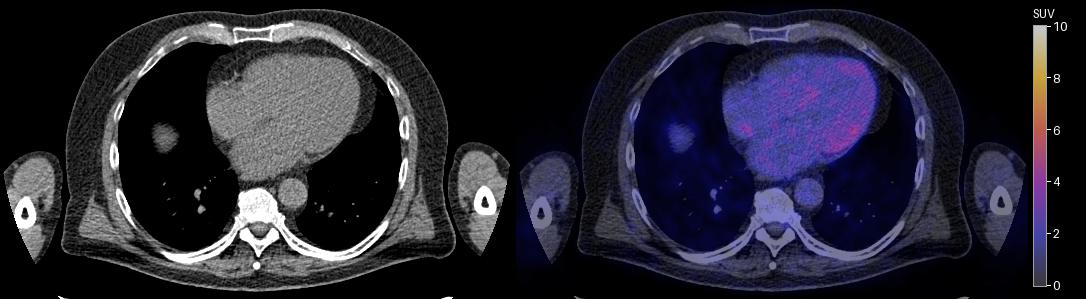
PET/CT with FDG, axial slice; CT on the left, PET fused with CT on the right.
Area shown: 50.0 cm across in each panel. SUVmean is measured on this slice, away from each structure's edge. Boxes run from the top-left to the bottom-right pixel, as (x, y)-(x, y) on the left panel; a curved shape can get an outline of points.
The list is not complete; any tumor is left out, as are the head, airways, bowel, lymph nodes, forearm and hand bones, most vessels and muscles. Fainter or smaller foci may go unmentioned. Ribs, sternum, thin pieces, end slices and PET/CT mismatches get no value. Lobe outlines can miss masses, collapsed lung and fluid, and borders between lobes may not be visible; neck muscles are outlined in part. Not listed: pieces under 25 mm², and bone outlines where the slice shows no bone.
Thoracic level.
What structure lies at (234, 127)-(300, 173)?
Left atrium, mean SUV 2.1.
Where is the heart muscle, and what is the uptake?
Outline (324, 59) (340, 60) (353, 71) (359, 83) (359, 106) (353, 124) (339, 144) (322, 155) (304, 158) (303, 153) (327, 139) (345, 116) (351, 98) (348, 76) (337, 67) (318, 70) (305, 82) (290, 106) (271, 119) (268, 113) (298, 73); mean SUV 2.9.
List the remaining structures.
Vertebrae (parts of three levels): (240, 190)-(279, 224) and (241, 230)-(251, 236) and (268, 230)-(277, 235) and outline (240, 233) (255, 240) (267, 239) (277, 234) (277, 239) (264, 247) (257, 255) (254, 247) (245, 239) (240, 238) and (254, 262)-(259, 269)
Lower lobe of the left lung: (297, 139)-(399, 249); mean SUV 0.6
Right atrium: (204, 83)-(265, 141); mean SUV 2.0
Upper lobe of the left lung: outline (374, 74) (382, 80) (393, 99) (399, 138) (397, 141) (358, 139) (338, 147) (346, 137) (364, 131) (374, 116) (380, 90); mean SUV 0.4
Left ventricle: (271, 68)-(350, 153); mean SUV 2.3
Right humerus: (15, 196)-(35, 228); mean SUV 0.7
Left humerus: (474, 186)-(495, 215); mean SUV 0.5
Right ventricle: (237, 53)-(322, 113); mean SUV 2.0
Left paraspinal muscles: (263, 247)-(308, 270); mean SUV 0.7
Sternum: (232, 26)-(273, 42)
Aorta: (278, 179)-(307, 207); mean SUV 1.7
Lower lobe of the right lung: (118, 110)-(237, 250); mean SUV 0.7
Left ribs: (348, 50)-(370, 64) and (388, 79)-(399, 96) and (400, 117)-(408, 139) and (398, 159)-(407, 189) and outline (281, 218) (296, 238) (331, 253) (356, 247) (381, 225) (387, 224) (362, 252) (348, 258) (331, 259) (305, 254) (290, 246) (277, 227)
Middle lobe of the right lung: (124, 43)-(230, 139); mean SUV 0.6
Right ribs: (138, 54)-(159, 76) and (114, 103)-(123, 121) and (111, 145)-(119, 169) and (117, 190)-(136, 227) and outline (237, 217) (242, 226) (232, 241) (212, 256) (196, 261) (178, 261) (164, 253) (190, 254) (205, 250) (230, 232)
Right paraspinal muscles: (212, 245)-(251, 270); mean SUV 0.5